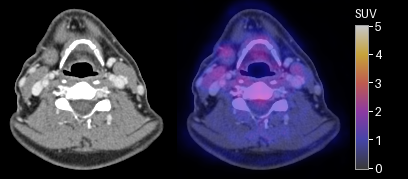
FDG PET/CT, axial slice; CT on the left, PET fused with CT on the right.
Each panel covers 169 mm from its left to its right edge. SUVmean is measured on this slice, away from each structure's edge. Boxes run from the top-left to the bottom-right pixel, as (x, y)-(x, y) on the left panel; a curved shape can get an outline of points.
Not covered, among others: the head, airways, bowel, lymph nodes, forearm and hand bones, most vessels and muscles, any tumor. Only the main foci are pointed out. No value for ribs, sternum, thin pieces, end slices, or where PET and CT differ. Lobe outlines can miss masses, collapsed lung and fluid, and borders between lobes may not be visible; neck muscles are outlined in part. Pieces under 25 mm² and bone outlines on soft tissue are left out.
The slice passes through the middle of the neck.
| Structure | Location | Uptake |
|---|---|---|
| cervical vertebrae (parts of two levels) | (53, 81)-(109, 97) and (56, 98)-(70, 110) and (94, 100)-(109, 110) | SUVmean 1.8 |